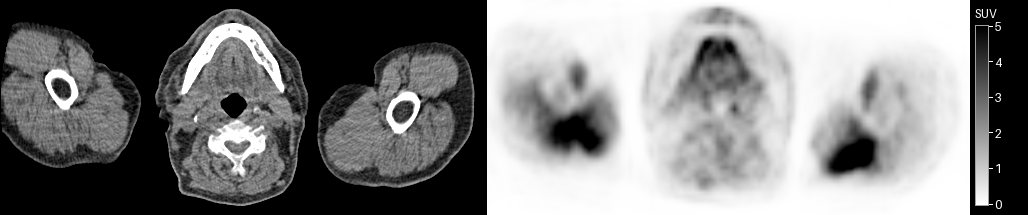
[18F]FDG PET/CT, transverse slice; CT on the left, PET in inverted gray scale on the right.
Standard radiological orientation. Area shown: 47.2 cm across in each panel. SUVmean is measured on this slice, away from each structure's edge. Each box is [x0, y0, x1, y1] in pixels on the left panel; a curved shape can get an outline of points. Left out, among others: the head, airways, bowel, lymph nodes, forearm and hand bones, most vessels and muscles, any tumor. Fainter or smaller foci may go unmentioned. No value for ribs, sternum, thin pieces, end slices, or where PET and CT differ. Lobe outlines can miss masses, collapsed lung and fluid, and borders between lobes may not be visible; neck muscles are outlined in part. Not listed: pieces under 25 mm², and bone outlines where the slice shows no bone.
Level of the middle cervical spine.
Left humerus [387, 91, 419, 133]: SUVmean 1.3. The right humerus is at [45, 68, 77, 109], SUVmean 1.3. Cervical vertebra, [209, 126, 264, 174], SUVmean 1.5.
There is a focus of increased uptake in the left arm or shoulder (peak above SUV 5, the top of the scale), at [338, 119, 392, 175]. Increased uptake in the right arm or shoulder covers [41, 89, 120, 155] (peak above SUV 5, the top of the scale). Increased uptake at the level of the middle of the neck, over 4 cm in front of the spine, near the midline covers [194, 37, 263, 105] (peak above SUV 5, the top of the scale). Focal uptake at the level of the middle of the neck, left of the midline, in front of the spine, at [244, 103, 250, 113]: peak SUV 3.8 in this picture. A focus of increased uptake lies in the right arm or shoulder, at [85, 67, 96, 88]; peak SUV 3.7 in this picture. A focus of increased uptake lies in the left arm or shoulder, at [376, 77, 388, 104]; peak SUV 3.4 in this picture.